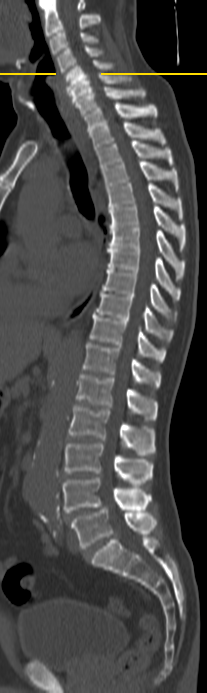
Sagittal CT along the spine; the yellow line, broken over the vertebra, marks the level of the next picture.
The line runs through the body of C5.
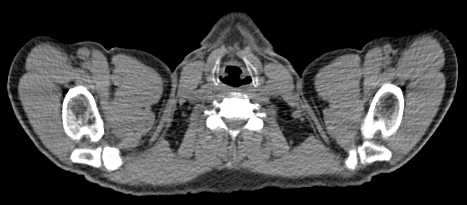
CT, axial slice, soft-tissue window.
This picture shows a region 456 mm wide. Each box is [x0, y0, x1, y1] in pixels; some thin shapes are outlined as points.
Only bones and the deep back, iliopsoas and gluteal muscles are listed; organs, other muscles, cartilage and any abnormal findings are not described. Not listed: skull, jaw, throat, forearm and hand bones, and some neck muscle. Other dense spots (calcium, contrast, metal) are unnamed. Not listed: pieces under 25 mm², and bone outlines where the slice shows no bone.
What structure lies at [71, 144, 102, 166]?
Right scapula.
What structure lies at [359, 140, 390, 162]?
Left scapula.
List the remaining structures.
Right deep back muscles (part): [199, 138, 222, 161]
Right clavicle: [102, 147, 122, 169]
C5 vertebra: [214, 99, 259, 115] and [245, 118, 262, 129] and [206, 116, 216, 127] and [205, 110, 215, 114] and [257, 113, 265, 117]
Left deep back muscles (part): [239, 135, 261, 161]
Right humerus: [62, 86, 103, 143]
Part of C6: [212, 116, 225, 127] and [252, 119, 262, 124]
Left clavicle: [345, 149, 357, 168]
Left humerus: [362, 83, 403, 139]